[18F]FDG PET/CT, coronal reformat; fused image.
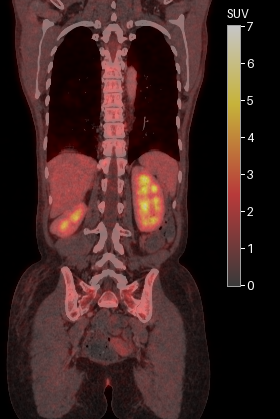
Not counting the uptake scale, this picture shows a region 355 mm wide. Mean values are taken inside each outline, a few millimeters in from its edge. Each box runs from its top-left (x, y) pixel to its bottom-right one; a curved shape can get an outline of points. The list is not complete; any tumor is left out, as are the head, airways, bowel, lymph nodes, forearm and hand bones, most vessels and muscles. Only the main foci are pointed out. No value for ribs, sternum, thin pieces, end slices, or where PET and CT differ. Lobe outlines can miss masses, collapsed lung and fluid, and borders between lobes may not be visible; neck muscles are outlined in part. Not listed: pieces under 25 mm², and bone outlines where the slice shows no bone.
The plane lies in the back part of the trunk.
| Structure | Location | Uptake |
|---|---|---|
| left kidney | (131, 165) to (164, 231) | SUVmean 3.3, above the liver |
| right kidney | (49, 202) to (86, 236) | SUVmean 2.8, above the liver |
| liver | (48, 151) to (94, 217) | SUVmean 1.7 |
| left lower lobe | (127, 56) to (178, 161) | SUVmean 0.4, well below the liver |
| right lower lobe | (46, 57) to (100, 159) | SUVmean 0.4, well below the liver |
| left upper lobe | (129, 26) to (175, 75) | SUVmean 0.3, well below the liver |
| right upper lobe | (53, 26) to (99, 65) | SUVmean 0.3, well below the liver |
| spleen | (138, 150) to (177, 194) | SUVmean 1.6, similar to the liver |
| aorta | (125, 64) to (136, 105) | - |
| left deep back muscles | (117, 0) to (132, 24) and (123, 257) to (134, 266) | SUVmean 0.5 |
| right deep back muscles | (95, 0) to (110, 25) and (76, 252) to (95, 277) | SUVmean 0.5 |
| left gluteus maximus | (137, 300) to (183, 417) | SUVmean 0.6 |
| right gluteus maximus | (31, 293) to (78, 416) | SUVmean 0.5 |
| left gluteus medius | (152, 279) to (165, 312) | SUVmean 0.6 |
| right gluteus medius | (53, 275) to (64, 309) | SUVmean 0.6 |
| left psoas | (125, 187) to (131, 225) | - |
| right psoas | (88, 188) to (96, 217) | - |
| left ilium | (135, 269) to (158, 322) | SUVmean 1.8 |
| right ilium | (60, 267) to (78, 320) | SUVmean 1.6 |
| sacrum | (117, 280) to (139, 314) and (77, 280) to (98, 313) and (97, 292) to (117, 306) | SUVmean 1.8 |
| left clavicle | (164, 0) to (171, 3) | - |
| right clavicle | (50, 0) to (62, 9) | - |
| left scapula | outline (181, 13) (183, 14) (183, 32) (187, 49) (187, 90) (184, 87) (187, 79) (184, 39) (181, 29) (174, 23) (168, 21) (175, 19) | - |
| right scapula | outline (44, 17) (47, 17) (53, 24) (46, 29) (40, 42) (37, 72) (39, 94) (35, 97) (38, 49) | - |
| vertebrae (parts of 17 levels) | (111, 1) to (114, 7) and (110, 12) to (116, 20) and (95, 20) to (100, 28) and (126, 20) to (132, 28) and (102, 24) to (122, 32) and (102, 32) to (108, 41) and (117, 32) to (124, 41) and (104, 50) to (120, 62) and (102, 64) to (120, 77) and (102, 79) to (122, 91) and (102, 93) to (122, 105) and (104, 107) to (122, 120) and (102, 123) to (124, 136) and (102, 139) to (124, 155) and (99, 158) to (110, 174) and (116, 158) to (125, 174) and (102, 179) to (106, 191) and (117, 179) to (122, 193) and (98, 202) to (104, 211) and (117, 203) to (122, 212) and outline (100, 222) (105, 228) (106, 238) (99, 249) (98, 241) (100, 234) (98, 232) (85, 234) (84, 229) (87, 228) (92, 230) and (112, 224) to (130, 249) and (118, 244) to (122, 253) and (93, 245) to (97, 251) and (95, 252) to (122, 268) and (93, 269) to (122, 281) | SUVmean 1.8 |
| right ribs | outline (82, 21) (91, 22) (94, 25) (92, 24) (74, 26) (58, 38) (64, 29) and (91, 34) to (97, 40) and (51, 47) to (56, 54) and (99, 47) to (103, 55) and (101, 61) to (103, 66) and (48, 62) to (51, 70) and (46, 79) to (50, 88) and (46, 96) to (48, 104) and (46, 113) to (48, 123) and (43, 137) to (46, 148) and (45, 167) to (47, 176) and (49, 196) to (51, 201) | - |
| left ribs | outline (142, 20) (157, 24) (162, 27) (169, 36) (152, 25) (135, 25) (135, 22) and (129, 35) to (135, 40) and (171, 46) to (175, 54) and (122, 47) to (126, 55) and (121, 62) to (123, 68) and (176, 63) to (178, 71) and (176, 81) to (180, 90) and (177, 99) to (180, 107) and (176, 117) to (178, 126) and (177, 139) to (180, 148) and (178, 171) to (180, 180) and (172, 201) to (175, 206) | - |
Increased uptake in or close to the left kidney lies at (140, 175) to (148, 193), (140, 200) to (147, 212) and (151, 185) to (156, 191); brightest of these: peak SUV 6.1 in this picture. Increased uptake in or close to the right kidney lies at (62, 222) to (65, 226) and (73, 212) to (77, 218); brightest of these: peak SUV 4.4 in this picture.